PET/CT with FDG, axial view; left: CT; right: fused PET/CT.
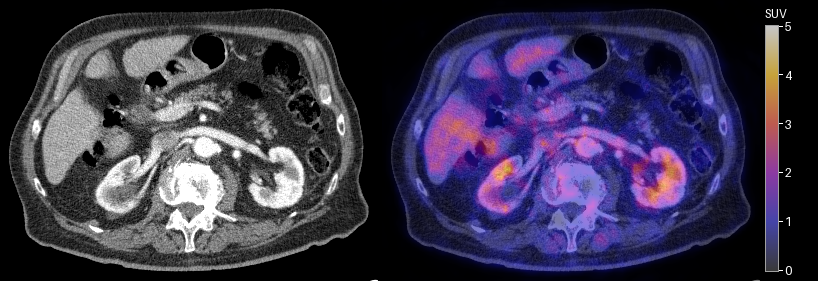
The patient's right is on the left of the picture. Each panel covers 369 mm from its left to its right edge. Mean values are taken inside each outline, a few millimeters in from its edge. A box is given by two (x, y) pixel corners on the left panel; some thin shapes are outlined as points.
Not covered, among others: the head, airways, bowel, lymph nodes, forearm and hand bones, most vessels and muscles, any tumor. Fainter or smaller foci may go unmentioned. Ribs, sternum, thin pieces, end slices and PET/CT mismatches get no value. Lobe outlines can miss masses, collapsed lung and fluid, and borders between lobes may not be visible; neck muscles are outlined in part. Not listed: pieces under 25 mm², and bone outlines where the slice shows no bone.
Abdomen.
On this slice:
- Gallbladder: (81, 82)-(105, 106)
- Left kidney: (249, 147)-(303, 208); SUVmean 2.5
- Right kidney: (97, 155)-(140, 212); SUVmean 2.1
- Liver: (41, 90)-(102, 184) and (123, 36)-(188, 77) and (84, 53)-(113, 78) and (107, 135)-(128, 155); SUVmean 2.0
- Pancreas: (174, 84)-(217, 108) and (254, 113)-(276, 135) and (221, 92)-(231, 98); SUVmean 0.9
- Stomach: (149, 35)-(226, 89); SUVmean 0.6
- Aorta: (194, 136)-(214, 157); SUVmean 1.9
- Inferior vena cava: (152, 132)-(179, 151); SUVmean 1.9
- Portal and splenic vein: (154, 102)-(191, 121) and (200, 101)-(220, 111); SUVmean 1.6
- Left deep back muscles: (198, 222)-(268, 252); SUVmean 1.0
- Right deep back muscles: (112, 226)-(182, 251); SUVmean 0.9
- Left psoas: (223, 170)-(236, 208); SUVmean 0.8
- Right psoas: (152, 190)-(162, 212)
- Vertebrae (parts of two levels): (175, 164)-(234, 229) and (160, 190)-(174, 203) and (166, 210)-(179, 228) and (175, 216)-(202, 251); SUVmean 1.1
- Right ribs: (32, 121)-(39, 135) and (35, 178)-(45, 194) and (90, 226)-(102, 231)
- Left ribs: (323, 96)-(330, 103) and (337, 115)-(343, 134) and (327, 175)-(337, 194)